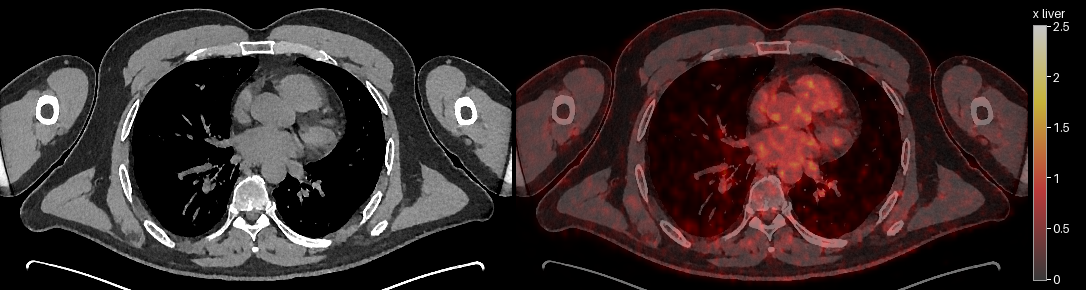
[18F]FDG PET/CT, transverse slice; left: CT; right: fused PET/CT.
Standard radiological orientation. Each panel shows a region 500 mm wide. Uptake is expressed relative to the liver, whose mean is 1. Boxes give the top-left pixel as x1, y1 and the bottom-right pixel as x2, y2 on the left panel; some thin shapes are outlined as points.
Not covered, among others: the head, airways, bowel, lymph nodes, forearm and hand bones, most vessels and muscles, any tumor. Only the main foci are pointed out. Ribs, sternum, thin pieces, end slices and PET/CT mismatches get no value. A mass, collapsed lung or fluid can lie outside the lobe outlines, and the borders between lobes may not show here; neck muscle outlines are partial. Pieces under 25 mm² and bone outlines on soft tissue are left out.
Thoracic level.
Lower lobe of the left lung at x1=273 y1=165 x2=361 y2=237. The lower lobe of the right lung is at x1=133 y1=146 x2=238 y2=237. Middle lobe of the right lung at x1=132 y1=74 x2=231 y2=156. Upper lobe of the left lung x1=298 y1=57 x2=386 y2=202: about 0.1 x liver. Upper lobe of the right lung, x1=167 y1=56 x2=257 y2=98, about 0.1 x liver. Heart muscle, x1=301 y1=113 x2=344 y2=151, about 0.6 x liver. Left atrium, x1=240 y1=126 x2=299 y2=159, about 0.8 x liver. The right atrium is at x1=232 y1=86 x2=251 y2=119, about 0.6 x liver. The right ventricle is at x1=275 y1=73 x2=323 y2=109, about 0.8 x liver. Aorta, x1=250 y1=92 x2=289 y2=125 and x1=262 y1=160 x2=286 y2=184, about 0.8 x liver. The left paraspinal muscles are at x1=258 y1=229 x2=297 y2=256, about 0.4 x liver. The right paraspinal muscles are at x1=214 y1=230 x2=250 y2=254, about 0.4 x liver. Left humerus x1=454 y1=96 x2=476 y2=125: about 0.2 x liver. Right humerus, x1=35 y1=94 x2=59 y2=125, about 0.2 x liver. Left scapula at x1=373 y1=221 x2=386 y2=233. The sternum is at x1=237 y1=41 x2=277 y2=54. Vertebrae (parts of two levels): x1=232 y1=175 x2=269 y2=211 and x1=258 y1=214 x2=268 y2=224 and x1=235 y1=217 x2=244 y2=224 and x1=233 y1=221 x2=268 y2=240. The right ribs are at x1=188 y1=53 x2=195 y2=59 and x1=121 y1=98 x2=139 y2=140 and x1=120 y1=164 x2=131 y2=202 and x1=201 y1=207 x2=234 y2=242 and x1=144 y1=220 x2=174 y2=246. The left ribs are at x1=318 y1=52 x2=334 y2=62 and x1=366 y1=81 x2=387 y2=114 and x1=385 y1=138 x2=393 y2=174 and x1=361 y1=192 x2=380 y2=222 and outline 272,203 275,215 290,230 306,238 328,239 331,241 330,245 312,247 288,239 268,214.